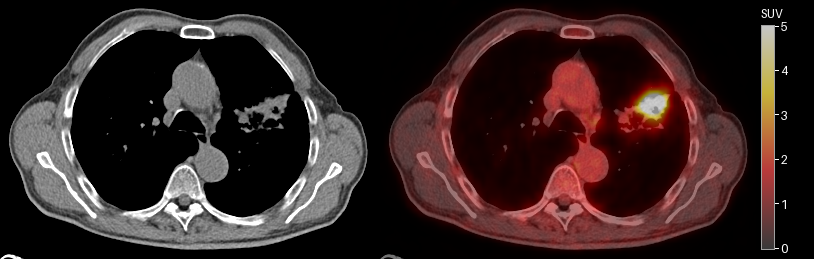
FDG PET/CT, axial view; left: CT; right: fused PET/CT.
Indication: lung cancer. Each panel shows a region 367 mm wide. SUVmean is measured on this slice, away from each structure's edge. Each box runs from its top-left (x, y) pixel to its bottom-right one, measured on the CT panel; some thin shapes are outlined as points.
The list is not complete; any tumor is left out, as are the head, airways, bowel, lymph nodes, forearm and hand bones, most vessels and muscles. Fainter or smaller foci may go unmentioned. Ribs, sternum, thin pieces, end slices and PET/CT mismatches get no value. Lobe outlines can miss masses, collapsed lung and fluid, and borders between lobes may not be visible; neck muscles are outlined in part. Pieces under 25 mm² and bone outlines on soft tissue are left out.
Chest.
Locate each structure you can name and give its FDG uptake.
[{"structure": "lower lobe of the left lung", "location": "(205, 134) to (308, 216)", "uptake": "mean SUV 0.4"}, {"structure": "lower lobe of the right lung", "location": "outline (186, 132) (196, 140) (196, 150) (173, 166) (161, 196) (153, 204) (123, 208) (106, 201) (98, 193) (113, 191) (144, 176) (169, 155)", "uptake": "mean SUV 0.5"}, {"structure": "upper lobe of the left lung", "location": "(202, 37) to (308, 145) and (250, 114) to (259, 126) and (265, 120) to (277, 125)", "uptake": "mean SUV 0.4"}, {"structure": "upper lobe of the right lung", "location": "(71, 31) to (199, 191)", "uptake": "mean SUV 0.3"}, {"structure": "aorta", "location": "(174, 62) to (218, 108) and (195, 145) to (228, 181)", "uptake": "mean SUV 1.7"}, {"structure": "left paraspinal muscles", "location": "(189, 217) to (221, 235)", "uptake": "mean SUV 1.0"}, {"structure": "right paraspinal muscles", "location": "(154, 216) to (181, 233)", "uptake": "mean SUV 1.1"}, {"structure": "left scapula", "location": "outline (333, 163) (337, 163) (341, 167) (340, 171) (321, 183) (313, 198) (290, 220) (286, 221) (295, 210) (310, 198) (316, 184)"}, {"structure": "right scapula", "location": "outline (41, 152) (48, 154) (54, 166) (64, 175) (70, 187) (95, 214) (95, 217) (72, 195) (59, 174) (40, 163) (37, 155)"}, {"structure": "sternum", "location": "(181, 25) to (213, 38)"}, {"structure": "vertebrae (parts of two levels)", "location": "(166, 165) to (201, 199) and (168, 203) to (176, 207) and (189, 203) to (199, 208) and (165, 208) to (202, 228)", "uptake": "mean SUV 1.6"}, {"structure": "right ribs", "location": "(91, 31) to (128, 65) and (65, 88) to (77, 116) and (62, 131) to (73, 162) and (78, 177) to (102, 208) and outline (165, 192) (169, 198) (168, 201) (154, 214) (138, 218) (135, 215) (126, 213) (136, 213) (142, 209) (149, 209) (155, 206) (162, 199)"}, {"structure": "left ribs", "location": "(269, 51) to (293, 81) and (305, 99) to (316, 124) and (308, 139) to (318, 164) and (283, 179) to (304, 208) and outline (202, 193) (208, 204) (220, 213) (242, 219) (243, 217) (259, 217) (261, 222) (243, 224) (224, 221) (202, 205) (200, 201)"}]
There is a focus of increased uptake in the left lung field, in or next to the upper lobe of the left lung (peak above the display maximum of SUV 5), at (256, 91) to (287, 118).